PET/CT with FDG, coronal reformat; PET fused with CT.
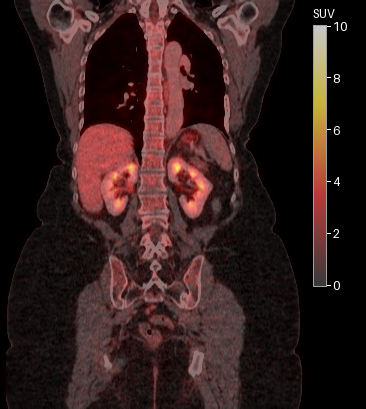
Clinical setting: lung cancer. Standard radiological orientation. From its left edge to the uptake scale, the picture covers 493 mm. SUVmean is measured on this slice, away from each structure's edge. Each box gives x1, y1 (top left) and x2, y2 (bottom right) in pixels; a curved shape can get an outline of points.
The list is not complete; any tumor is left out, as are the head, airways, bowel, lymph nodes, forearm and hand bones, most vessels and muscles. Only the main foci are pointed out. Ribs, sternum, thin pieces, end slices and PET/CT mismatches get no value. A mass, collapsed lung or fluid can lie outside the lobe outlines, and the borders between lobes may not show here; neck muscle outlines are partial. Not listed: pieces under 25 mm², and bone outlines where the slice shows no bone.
The plane lies in the back part of the trunk.
| Structure | Location | Uptake |
|---|---|---|
| left kidney | x1=167 y1=156 x2=212 y2=217 | mean SUV 3.4 |
| right kidney | x1=100 y1=163 x2=136 y2=215 | mean SUV 3.2 |
| liver | x1=76 y1=124 x2=132 y2=211 | mean SUV 2.9 |
| lower lobe of the left lung | x1=181 y1=79 x2=224 y2=132 | mean SUV 0.7 |
| lower lobe of the right lung | x1=81 y1=62 x2=146 y2=160 | mean SUV 0.8 |
| upper lobe of the left lung | x1=167 y1=13 x2=223 y2=85 | mean SUV 0.5 |
| upper lobe of the right lung | x1=84 y1=13 x2=146 y2=95 | mean SUV 0.5 |
| pancreas | x1=192 y1=159 x2=207 y2=170 | mean SUV 1.7 |
| spleen | x1=189 y1=124 x2=231 y2=170 | mean SUV 1.4 |
| aorta | x1=164 y1=41 x2=182 y2=138 | mean SUV 1.9 |
| portal or splenic vein | x1=194 y1=150 x2=205 y2=158 | - |
| pulmonary artery | x1=180 y1=58 x2=189 y2=70 | - |
| left paraspinal muscles | x1=172 y1=240 x2=195 y2=258 | mean SUV 0.8 |
| right paraspinal muscles | x1=117 y1=246 x2=147 y2=279 | mean SUV 0.5 |
| left gluteus maximus | x1=200 y1=285 x2=242 y2=408 | mean SUV 0.6 |
| right gluteus maximus | x1=70 y1=281 x2=111 y2=406 | mean SUV 0.6 |
| left gluteus medius | x1=202 y1=261 x2=216 y2=301 | mean SUV 0.8 |
| right gluteus medius | x1=100 y1=263 x2=110 y2=292 | mean SUV 0.9 |
| left psoas muscle | x1=168 y1=189 x2=184 y2=232 | mean SUV 0.7 |
| right psoas muscle | x1=122 y1=195 x2=135 y2=234 | mean SUV 0.8 |
| left iliac bone | x1=183 y1=255 x2=203 y2=309 | mean SUV 1.5 |
| left ischium | x1=188 y1=351 x2=203 y2=376 | mean SUV 0.9 |
| right iliac bone | x1=109 y1=255 x2=126 y2=307 | mean SUV 1.5 |
| right ischium | x1=104 y1=355 x2=111 y2=369 | - |
| sacrum | x1=124 y1=274 x2=185 y2=307 | mean SUV 0.9 |
| left clavicle | x1=213 y1=6 x2=224 y2=16 | mean SUV 0.6 |
| right clavicle | x1=86 y1=11 x2=97 y2=22 | mean SUV 1.0 |
| left humerus | x1=235 y1=0 x2=257 y2=27 | mean SUV 0.4 |
| right humerus | x1=46 y1=0 x2=74 y2=35 | mean SUV 0.5 |
| left scapula | x1=218 y1=13 x2=248 y2=46 and x1=236 y1=0 x2=246 y2=3 | mean SUV 1.1 |
| right scapula | x1=60 y1=19 x2=89 y2=42 and x1=65 y1=0 x2=70 y2=5 | mean SUV 1.5 |
| vertebrae (parts of 17 levels) | x1=130 y1=0 x2=139 y2=5 and x1=141 y1=0 x2=149 y2=8 and x1=157 y1=0 x2=175 y2=7 and x1=139 y1=8 x2=147 y2=16 and x1=159 y1=8 x2=165 y2=16 and x1=145 y1=23 x2=165 y2=35 and x1=147 y1=36 x2=163 y2=48 and x1=147 y1=49 x2=162 y2=61 and x1=147 y1=62 x2=160 y2=74 and x1=147 y1=75 x2=160 y2=89 and x1=145 y1=90 x2=162 y2=102 and x1=144 y1=105 x2=163 y2=117 and x1=143 y1=120 x2=163 y2=134 and x1=142 y1=137 x2=163 y2=151 and x1=141 y1=154 x2=163 y2=170 and x1=138 y1=173 x2=165 y2=190 and x1=138 y1=195 x2=168 y2=213 and x1=142 y1=216 x2=167 y2=228 and x1=161 y1=233 x2=170 y2=245 and x1=140 y1=235 x2=167 y2=260 and x1=149 y1=259 x2=160 y2=271 | mean SUV 2.3 |
| right ribs | x1=129 y1=8 x2=134 y2=12 and x1=139 y1=23 x2=143 y2=27 and x1=94 y1=30 x2=104 y2=38 and x1=86 y1=45 x2=91 y2=50 and x1=81 y1=56 x2=86 y2=65 and x1=80 y1=73 x2=83 y2=82 and x1=79 y1=88 x2=83 y2=97 and x1=79 y1=101 x2=83 y2=112 and x1=79 y1=118 x2=83 y2=128 and x1=73 y1=143 x2=76 y2=151 and x1=72 y1=167 x2=75 y2=177 and x1=73 y1=193 x2=77 y2=202 | - |
| left ribs | x1=177 y1=0 x2=187 y2=12 and x1=170 y1=8 x2=176 y2=12 and x1=164 y1=21 x2=169 y2=25 and x1=204 y1=30 x2=212 y2=38 and x1=216 y1=47 x2=222 y2=52 and x1=222 y1=60 x2=226 y2=68 and x1=224 y1=75 x2=228 y2=83 and x1=224 y1=96 x2=228 y2=102 and x1=224 y1=103 x2=228 y2=117 and x1=224 y1=118 x2=228 y2=130 and x1=230 y1=144 x2=234 y2=153 and x1=234 y1=169 x2=237 y2=179 and x1=231 y1=193 x2=234 y2=200 | - |
Increased uptake in or close to the left kidney lies at x1=173 y1=161 x2=180 y2=172, x1=188 y1=201 x2=194 y2=207 and x1=197 y1=180 x2=203 y2=190; highest among them: SUV up to 7.0 here. On PET there is increased uptake at x1=112 y1=173 x2=118 y2=179, x1=115 y1=199 x2=121 y2=207 and x1=125 y1=163 x2=133 y2=173, in or next to the right kidney (brightest of these: SUV up to 6.2 here).